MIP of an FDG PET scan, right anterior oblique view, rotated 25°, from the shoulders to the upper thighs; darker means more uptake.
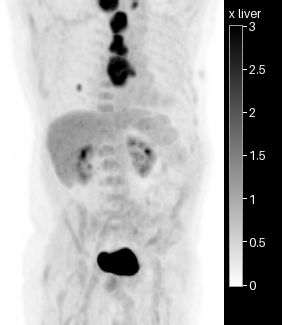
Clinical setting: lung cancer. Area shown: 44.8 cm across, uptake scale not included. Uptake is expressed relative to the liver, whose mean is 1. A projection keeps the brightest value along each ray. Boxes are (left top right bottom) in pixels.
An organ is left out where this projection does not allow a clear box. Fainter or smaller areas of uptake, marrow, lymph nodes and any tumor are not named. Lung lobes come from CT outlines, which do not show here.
Liver, (44 109 148 188), projected value about 1.1 x the liver's mean. The left kidney is at (120 129 159 178), peak above 3 times the liver's mean, the top of the scale. Right kidney (65 137 98 185): peak above 3 times the liver's mean, the top of the scale. Urinary bladder, (94 247 141 278), peak above 3 times the liver's mean, the top of the scale.
An area of increased uptake lies in the chest, near the midline, covering (106 9 136 88); peak above 3 times the liver's mean, the top of the scale. A focus of increased uptake lies in the lower neck, right of the midline, at (97 0 120 13); peak above 3 times the liver's mean, the top of the scale. There is a focus of increased uptake in the lower neck, left of the midline (peak uptake 2.4 times the liver's mean), at (130 0 138 10).